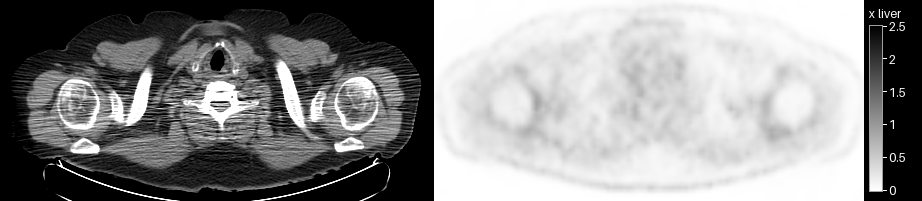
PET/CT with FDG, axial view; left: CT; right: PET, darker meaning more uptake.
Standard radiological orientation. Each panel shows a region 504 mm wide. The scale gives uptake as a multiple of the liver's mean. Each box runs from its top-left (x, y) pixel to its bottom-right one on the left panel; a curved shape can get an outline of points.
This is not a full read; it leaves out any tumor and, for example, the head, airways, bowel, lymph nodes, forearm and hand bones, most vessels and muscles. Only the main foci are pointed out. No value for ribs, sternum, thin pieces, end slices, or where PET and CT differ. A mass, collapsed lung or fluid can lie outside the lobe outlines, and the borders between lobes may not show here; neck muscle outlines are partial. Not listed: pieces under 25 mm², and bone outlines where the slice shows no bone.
Lower neck.
[{"structure": "left paraspinal muscles (part)", "location": "(227, 116) to (251, 140)", "uptake": "about 0.4 x liver"}, {"structure": "right paraspinal muscles (part)", "location": "(187, 115) to (213, 140)", "uptake": "about 0.4 x liver"}, {"structure": "left clavicle", "location": "outline (281, 62) (289, 72) (302, 114) (310, 122) (306, 127) (301, 127) (289, 112) (278, 69)", "uptake": "about 0.3 x liver"}, {"structure": "right clavicle", "location": "(121, 73) to (149, 125)", "uptake": "about 0.3 x liver"}, {"structure": "left humerus", "location": "(334, 77) to (378, 130)", "uptake": "about 0.1 x liver"}, {"structure": "right humerus", "location": "(57, 79) to (99, 129)", "uptake": "about 0.2 x liver"}, {"structure": "left scapula", "location": "(308, 94) to (337, 123) and (335, 136) to (362, 151)", "uptake": "about 0.4 x liver"}, {"structure": "right scapula", "location": "(95, 94) to (125, 124) and (72, 138) to (98, 152)", "uptake": "about 0.5 x liver"}, {"structure": "cervical vertebrae (parts of two levels)", "location": "(208, 82) to (233, 90) and outline (208, 88) (216, 93) (231, 90) (235, 92) (238, 101) (257, 103) (228, 114) (220, 126) (211, 114) (183, 102) (202, 100)"}]